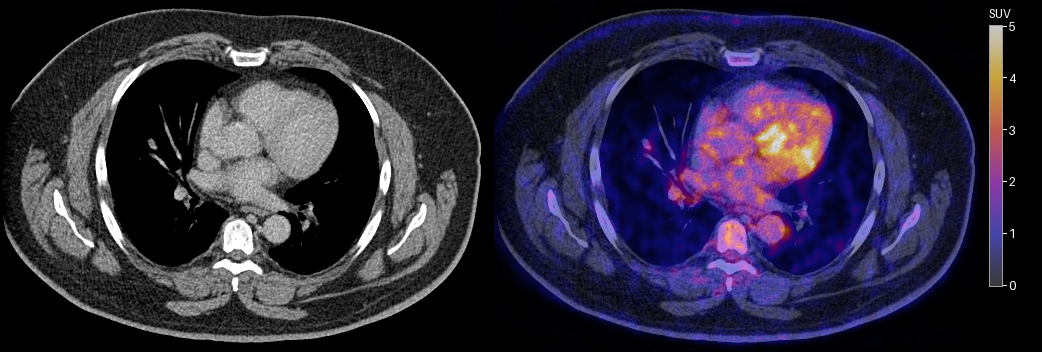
FDG PET/CT, axial view; CT on the left, PET fused with CT on the right.
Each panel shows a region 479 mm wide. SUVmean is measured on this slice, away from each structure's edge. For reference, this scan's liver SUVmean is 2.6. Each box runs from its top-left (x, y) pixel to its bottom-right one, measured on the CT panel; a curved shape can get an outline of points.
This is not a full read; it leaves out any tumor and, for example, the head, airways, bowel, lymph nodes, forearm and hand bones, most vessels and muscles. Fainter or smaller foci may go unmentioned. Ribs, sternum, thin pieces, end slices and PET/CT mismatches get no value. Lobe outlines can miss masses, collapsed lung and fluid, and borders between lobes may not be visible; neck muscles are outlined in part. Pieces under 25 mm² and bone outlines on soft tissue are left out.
Thoracic level.
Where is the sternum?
At (231, 50) to (265, 65).
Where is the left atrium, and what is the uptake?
At (217, 157) to (279, 199); SUVmean 2.1, below the liver.
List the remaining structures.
Left lower lobe: (269, 193) to (367, 273); SUVmean 0.8, well below the liver
Left ventricle: (283, 109) to (327, 161); SUVmean 3.0, above the liver
Vertebrae (parts of two levels): (224, 220) to (251, 253) and (214, 259) to (262, 275) and (232, 277) to (237, 290); SUVmean 2.5
Right scapula: outline (55, 192) (60, 195) (64, 208) (77, 232) (92, 245) (86, 244) (77, 236) (67, 219) (56, 210) (54, 205)
Right middle lobe: (106, 60) to (237, 195); SUVmean 0.5, well below the liver
Left upper lobe: (289, 68) to (377, 218); SUVmean 0.6, well below the liver
Myocardium: (263, 97) to (340, 176); SUVmean 3.4, above the liver
Aorta: (212, 122) to (257, 158) and (263, 214) to (290, 244); SUVmean 2.1, below the liver
Left scapula: outline (423, 205) (425, 206) (423, 221) (408, 234) (395, 250) (389, 253) (389, 250) (402, 239)
Right ribs: (112, 65) to (143, 104) and (97, 149) to (106, 184) and outline (103, 203) (119, 228) (122, 237) (120, 244) (125, 250) (118, 244) (107, 227) (103, 215)
Left deep back muscles: (240, 273) to (288, 301); SUVmean 1.0
Right deep back muscles: (181, 270) to (230, 296); SUVmean 1.0
Right atrium: (198, 102) to (225, 147); SUVmean 1.7, below the liver
Right ventricle: (232, 80) to (310, 130); SUVmean 2.1, below the liver
Left ribs: (354, 85) to (377, 124) and (380, 162) to (390, 193) and outline (378, 213) (379, 221) (373, 235) (364, 248) (355, 256) (358, 252) (358, 242) (361, 236)
Right lower lobe: (112, 186) to (227, 265); SUVmean 0.7, well below the liver